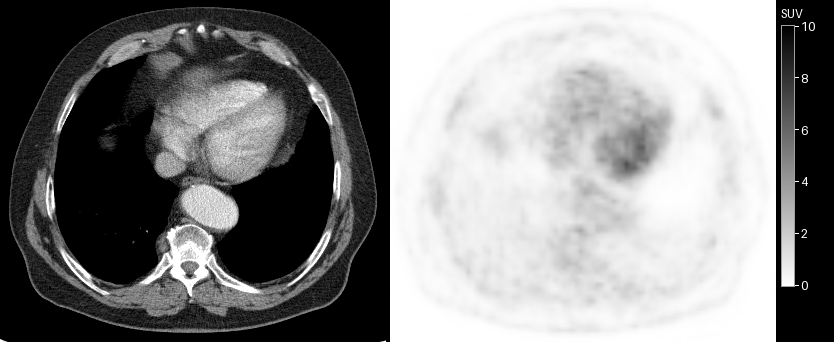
PET/CT with FDG, axial slice; left: CT; right: PET, darker meaning more uptake.
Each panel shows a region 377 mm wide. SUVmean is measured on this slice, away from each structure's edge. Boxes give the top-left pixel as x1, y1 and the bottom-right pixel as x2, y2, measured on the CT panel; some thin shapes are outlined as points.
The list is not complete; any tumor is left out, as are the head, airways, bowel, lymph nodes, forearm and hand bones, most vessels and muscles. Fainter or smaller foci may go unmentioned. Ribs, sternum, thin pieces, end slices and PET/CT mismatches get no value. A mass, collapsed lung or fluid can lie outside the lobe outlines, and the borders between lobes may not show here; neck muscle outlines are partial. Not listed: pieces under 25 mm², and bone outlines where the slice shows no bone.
The slice passes through the chest.
Outlined structures:
Left lower lobe: x1=219 y1=141 x2=333 y2=281; SUVmean 0.4
Right lower lobe: x1=54 y1=125 x2=178 y2=283; SUVmean 0.7
Right middle lobe: outline 137,57 142,57 141,63 122,88 112,120 98,130 60,144 66,119 94,77 106,68 and x1=134 y1=113 x2=150 y2=132; SUVmean 0.5
Left upper lobe: x1=302 y1=107 x2=329 y2=143
Myocardium: x1=205 y1=93 x2=287 y2=178; SUVmean 3.0
Right atrium: x1=154 y1=113 x2=195 y2=164; SUVmean 2.2
Left ventricle: x1=216 y1=108 x2=275 y2=163; SUVmean 4.5
Right ventricle: x1=173 y1=79 x2=266 y2=133; SUVmean 2.5
Aorta: x1=182 y1=185 x2=238 y2=229; SUVmean 1.9
Inferior vena cava: x1=156 y1=151 x2=184 y2=177
Left deep back muscles: x1=194 y1=282 x2=247 y2=307; SUVmean 1.1
Right deep back muscles: x1=134 y1=281 x2=184 y2=309; SUVmean 0.9
Vertebrae (parts of two levels): x1=168 y1=224 x2=212 y2=274 and x1=171 y1=273 x2=206 y2=294; SUVmean 2.2
Right ribs: x1=57 y1=94 x2=75 y2=132 and x1=46 y1=178 x2=53 y2=218 and outline 62,251 90,276 90,280 96,287 109,294 102,294 86,284 66,263 and x1=142 y1=253 x2=170 y2=283
Left ribs: x1=313 y1=94 x2=332 y2=124 and x1=333 y1=162 x2=339 y2=200 and outline 327,231 329,231 329,238 323,252 298,280 288,286 304,272 305,264 and outline 212,256 216,265 226,275 256,290 242,290 221,282 207,265